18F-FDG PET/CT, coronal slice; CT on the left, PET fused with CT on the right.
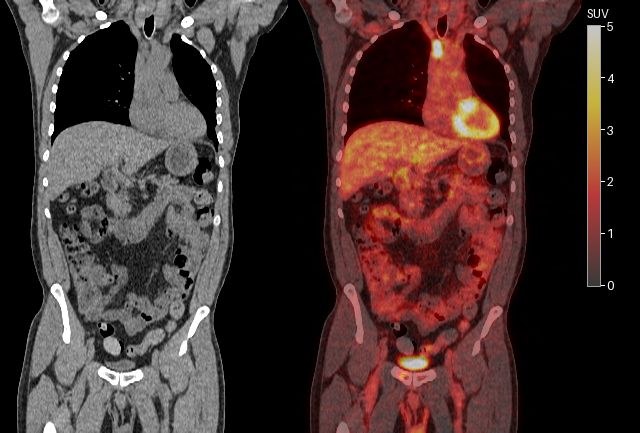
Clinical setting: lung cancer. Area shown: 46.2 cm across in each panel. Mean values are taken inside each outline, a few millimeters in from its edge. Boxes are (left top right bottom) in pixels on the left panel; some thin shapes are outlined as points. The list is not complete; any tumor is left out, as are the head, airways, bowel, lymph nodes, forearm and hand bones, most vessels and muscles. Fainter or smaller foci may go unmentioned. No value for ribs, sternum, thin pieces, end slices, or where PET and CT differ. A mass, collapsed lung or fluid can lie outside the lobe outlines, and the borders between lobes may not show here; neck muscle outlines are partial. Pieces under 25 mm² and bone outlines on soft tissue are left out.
The plane lies in the middle of the trunk.
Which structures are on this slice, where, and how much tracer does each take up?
[{"structure": "urinary bladder", "location": "(106 360 134 370)", "uptake": "peak above SUV 5, the top of the scale"}, {"structure": "liver", "location": "(48 122 173 200)", "uptake": "SUVmean 2.3"}, {"structure": "left lower lobe", "location": "(207 127 215 138)"}, {"structure": "right lower lobe", "location": "(51 103 124 140)", "uptake": "SUVmean 0.4"}, {"structure": "right middle lobe", "location": "(56 92 131 125)", "uptake": "SUVmean 0.5"}, {"structure": "left upper lobe", "location": "(170 36 215 128)", "uptake": "SUVmean 0.4"}, {"structure": "right upper lobe", "location": "(57 22 136 96)", "uptake": "SUVmean 0.4"}, {"structure": "pancreas", "location": "(106 186 129 216) and (156 174 177 188)", "uptake": "SUVmean 1.7"}, {"structure": "stomach", "location": "(164 141 197 175)", "uptake": "SUVmean 1.7"}, {"structure": "left thyroid lobe", "location": "(154 0 164 27)", "uptake": "SUVmean 1.1"}, {"structure": "right thyroid lobe", "location": "(135 4 143 27)", "uptake": "SUVmean 1.0"}, {"structure": "myocardium", "location": "outline 172,101 186,101 202,112 206,120 206,130 200,138 183,140 182,138 172,138 162,132 158,125 158,118 165,122 172,131 185,137 196,135 202,128 202,122 195,111 190,108 172,110 169,106", "uptake": "SUVmean 4.7"}, {"structure": "right atrium", "location": "(128 99 155 132)", "uptake": "SUVmean 1.7"}, {"structure": "left ventricle", "location": "(158 105 201 136)", "uptake": "SUVmean 2.8"}, {"structure": "right ventricle", "location": "(149 120 165 136)"}, {"structure": "aorta", "location": "(145 49 169 111)", "uptake": "SUVmean 1.8"}, {"structure": "left external iliac or femoral artery", "location": "(155 349 158 353)"}, {"structure": "left femoral artery", "location": "(163 384 165 387)"}, {"structure": "right external iliac artery", "location": "(87 337 92 344)"}, {"structure": "left external iliac or femoral vein", "location": "(152 351 157 381)"}, {"structure": "right external iliac or femoral vein", "location": "(87 345 94 361)"}, {"structure": "portal and splenic vein", "location": "(109 165 132 185) and (151 178 155 183)", "uptake": "SUVmean 1.6"}, {"structure": "pulmonary artery", "location": "(159 75 177 98)", "uptake": "SUVmean 1.8"}, {"structure": "left gluteus medius", "location": "(203 337 208 351)"}, {"structure": "right gluteus medius", "location": "(32 307 52 359)", "uptake": "SUVmean 0.6"}, {"structure": "left gluteus minimus", "location": "(194 322 204 351)"}, {"structure": "right gluteus minimus", "location": "(51 300 61 342)", "uptake": "SUVmean 0.6"}, {"structure": "left iliopsoas", "location": "(160 317 192 393)", "uptake": "SUVmean 0.7"}, {"structure": "right iliopsoas", "location": "(56 307 85 385)", "uptake": "SUVmean 0.6"}, {"structure": "left ilium", "location": "outline 201,306 207,306 209,310 196,324 194,333 187,339 186,350 181,355 181,345 188,336 197,309", "uptake": "SUVmean 1.1"}, {"structure": "left pubic bone", "location": "(120 369 143 385)", "uptake": "SUVmean 1.1"}, {"structure": "right ilium", "location": "outline 53,283 58,283 63,294 69,328 68,342 64,342 62,338 62,332 64,331 62,309 57,298 50,291", "uptake": "SUVmean 0.9"}, {"structure": "right pubic bone", "location": "(97 366 118 385)", "uptake": "SUVmean 1.8"}, {"structure": "left clavicle", "location": "(181 17 192 27)"}, {"structure": "right clavicle", "location": "(96 11 105 20)"}, {"structure": "right femur", "location": "(43 422 55 432)"}, {"structure": "left humerus", "location": "(248 0 253 1)"}, {"structure": "right humerus", "location": "(40 0 58 23)", "uptake": "SUVmean 0.6"}, {"structure": "right ribs", "location": "(100 22 108 29) and (78 36 83 42) and (64 52 68 59) and (57 67 61 76) and (52 86 56 93) and (50 103 54 111) and (48 124 53 136) and (44 150 47 160) and (43 178 47 185) and (45 208 49 216)"}, {"structure": "left ribs", "location": "(181 36 190 44) and (200 51 204 57) and (211 66 215 72) and (216 81 220 89) and (217 97 220 106) and (217 114 220 123) and (218 133 221 141) and (219 156 223 166) and (218 182 220 190) and (213 216 218 224)"}]
There is a focus of increased uptake in the chest, left of the midline, next to the aorta and the right upper lobe (peak above SUV 5, the top of the scale), at (139 39 149 57).